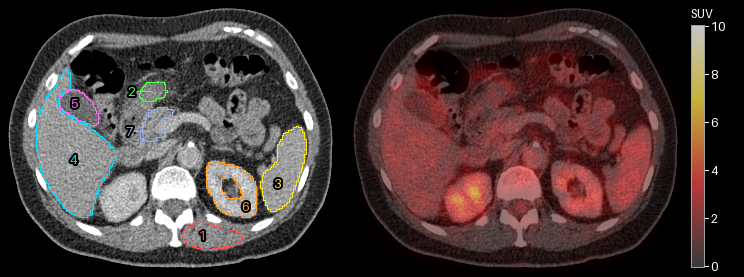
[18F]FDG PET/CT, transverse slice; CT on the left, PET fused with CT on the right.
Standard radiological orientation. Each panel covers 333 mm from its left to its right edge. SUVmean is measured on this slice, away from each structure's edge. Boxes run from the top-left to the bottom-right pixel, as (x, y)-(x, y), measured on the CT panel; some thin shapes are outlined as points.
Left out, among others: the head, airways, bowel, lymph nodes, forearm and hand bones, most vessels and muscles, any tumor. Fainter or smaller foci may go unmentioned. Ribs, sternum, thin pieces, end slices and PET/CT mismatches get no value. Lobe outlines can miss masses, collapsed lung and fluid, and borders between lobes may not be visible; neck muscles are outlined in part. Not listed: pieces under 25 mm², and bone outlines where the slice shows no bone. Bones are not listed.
Abdominal level.
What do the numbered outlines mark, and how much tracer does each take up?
1: left deep back muscles, SUVmean 0.6
2: stomach
3: spleen, SUVmean 2.7
4: liver, SUVmean 2.0
5: gallbladder, SUVmean 1.8
6: left kidney, SUVmean 2.8
7: pancreas, SUVmean 1.9
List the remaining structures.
Left adrenal gland: (213, 146)-(229, 149)
Right kidney: (99, 172)-(147, 222); SUVmean 3.9
Aorta: (177, 144)-(201, 168); SUVmean 2.0
Inferior vena cava: (145, 142)-(167, 158); SUVmean 1.9
Portal and splenic vein: (160, 112)-(209, 132); SUVmean 1.6
Right deep back muscles: (113, 223)-(169, 248); SUVmean 0.5
On PET there is increased uptake at (216, 177)-(221, 183), in or next to the left kidney (peak SUV 4.5 in this picture). Increased uptake in or close to the right kidney lies at (103, 194)-(122, 213) and (122, 179)-(136, 203); brightest of these: peak SUV 6.3 in this picture.